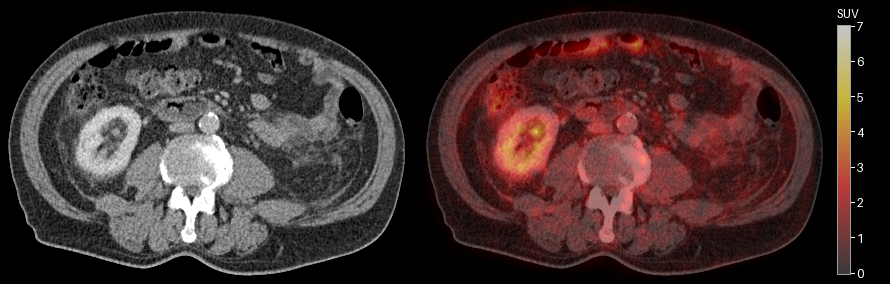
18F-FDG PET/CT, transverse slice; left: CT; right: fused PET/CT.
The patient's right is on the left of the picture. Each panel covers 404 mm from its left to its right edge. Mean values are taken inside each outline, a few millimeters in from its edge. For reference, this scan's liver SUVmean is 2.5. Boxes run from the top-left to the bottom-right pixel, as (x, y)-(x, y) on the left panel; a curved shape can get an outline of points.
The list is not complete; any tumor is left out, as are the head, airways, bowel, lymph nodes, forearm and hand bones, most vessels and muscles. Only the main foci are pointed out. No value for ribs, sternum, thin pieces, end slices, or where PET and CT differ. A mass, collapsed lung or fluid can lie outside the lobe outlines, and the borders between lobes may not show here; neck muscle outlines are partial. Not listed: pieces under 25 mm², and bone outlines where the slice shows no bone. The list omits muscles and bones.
Abdomen.
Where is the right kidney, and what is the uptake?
At (76, 105)-(141, 174); SUVmean 3.0, above the liver.
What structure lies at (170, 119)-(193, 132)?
Inferior vena cava.
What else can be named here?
Aorta: (199, 113)-(219, 132); SUVmean 1.8, below the liver
Increased uptake in or close to the right kidney lies at (115, 128)-(122, 134); peak SUV 5.2 in this picture.